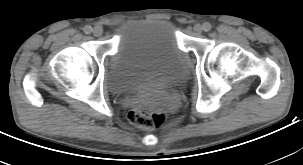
CT, axial slice, soft-tissue window.
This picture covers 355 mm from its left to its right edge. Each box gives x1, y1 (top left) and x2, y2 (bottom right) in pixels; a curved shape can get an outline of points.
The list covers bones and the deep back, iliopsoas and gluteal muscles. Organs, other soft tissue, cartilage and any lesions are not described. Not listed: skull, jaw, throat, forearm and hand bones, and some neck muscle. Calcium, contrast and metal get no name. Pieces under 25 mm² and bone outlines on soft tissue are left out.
The slice passes through the pelvis.
Labeled structures:
Left acetabulum, superior pubic ramus and ischium: outline 176,31 214,42 204,58 203,69 208,76 224,80 230,88 219,98 218,107 210,112 200,112 196,108 199,90 196,58 191,51 186,52 179,47
Right pelvic bone around the acetabulum: outline 115,36 119,37 116,51 103,63 102,95 110,112 107,115 73,98 67,92 93,81 98,74 99,68 95,59 81,45 89,41 106,41
Coccyx or lowest sacrum: x1=143 y1=135 x2=156 y2=144
Left femur: x1=207 y1=42 x2=279 y2=98
Right femur: x1=49 y1=46 x2=93 y2=90 and x1=24 y1=76 x2=41 y2=105
Left gluteus maximus: outline 251,99 280,99 284,104 282,110 272,117 230,130 173,140 168,138 169,133 175,129 220,116
Right gluteus maximus: x1=17 y1=101 x2=133 y2=145
Right gluteus medius: x1=14 y1=59 x2=26 y2=87
Left iliopsoas muscle: x1=217 y1=24 x2=240 y2=39
Right iliopsoas muscle: x1=55 y1=28 x2=82 y2=41